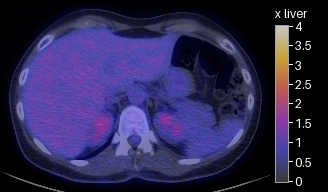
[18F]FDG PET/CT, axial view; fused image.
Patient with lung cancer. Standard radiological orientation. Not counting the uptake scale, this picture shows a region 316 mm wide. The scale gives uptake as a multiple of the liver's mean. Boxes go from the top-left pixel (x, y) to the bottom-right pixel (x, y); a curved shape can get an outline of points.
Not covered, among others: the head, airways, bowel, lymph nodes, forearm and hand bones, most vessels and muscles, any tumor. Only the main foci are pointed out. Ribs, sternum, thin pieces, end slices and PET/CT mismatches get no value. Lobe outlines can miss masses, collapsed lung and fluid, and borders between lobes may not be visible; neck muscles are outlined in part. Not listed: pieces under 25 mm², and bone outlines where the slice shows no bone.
Abdominal level.
Anatomy and uptake:
- Left adrenal gland: (154, 97) to (162, 109)
- Right adrenal gland: (106, 99) to (112, 108)
- Left kidney: (154, 113) to (176, 142); mean uptake 1.1 times the liver's
- Right kidney: (90, 114) to (112, 144)
- Liver: (24, 29) to (176, 156); here 1.0 times the whole liver's mean
- Right lower lobe: (86, 143) to (107, 156)
- Pancreas: (184, 101) to (215, 124); mean uptake 0.7 times the liver's
- Spleen: (171, 109) to (240, 155); mean uptake 0.8 times the liver's
- Stomach: (163, 64) to (194, 98); mean uptake 0.8 times the liver's
- Aorta: (129, 87) to (144, 104); mean uptake 0.9 times the liver's
- Inferior vena cava: (106, 87) to (119, 95)
- Left deep back muscles: (141, 152) to (180, 173); mean uptake 0.4 times the liver's
- Right deep back muscles: (90, 152) to (129, 173); mean uptake 0.5 times the liver's
- Vertebra: (116, 107) to (152, 155); mean uptake 0.9 times the liver's
- Right ribs: (37, 38) to (48, 50) and (19, 68) to (27, 85) and (17, 102) to (23, 119) and (112, 134) to (118, 142) and (34, 138) to (48, 153) and (71, 160) to (87, 165)
- Left ribs: (221, 40) to (234, 51) and (242, 69) to (250, 82) and (248, 95) to (253, 109) and (228, 130) to (242, 146) and (149, 132) to (156, 142) and (179, 159) to (199, 163)